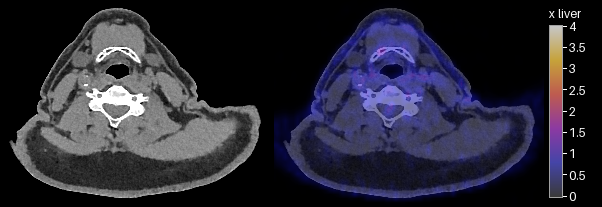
FDG PET/CT, axial slice; left: CT; right: fused PET/CT.
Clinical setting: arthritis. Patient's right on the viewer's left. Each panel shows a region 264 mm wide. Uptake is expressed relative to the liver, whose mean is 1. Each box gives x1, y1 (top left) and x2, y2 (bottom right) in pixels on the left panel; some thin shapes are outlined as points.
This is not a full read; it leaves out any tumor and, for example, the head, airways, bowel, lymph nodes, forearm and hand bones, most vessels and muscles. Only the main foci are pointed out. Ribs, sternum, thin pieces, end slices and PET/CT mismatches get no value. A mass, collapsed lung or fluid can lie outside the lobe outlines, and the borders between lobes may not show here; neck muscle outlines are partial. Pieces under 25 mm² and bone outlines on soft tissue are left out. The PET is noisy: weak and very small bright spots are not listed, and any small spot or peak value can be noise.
The slice passes through the middle of the neck.
Cervical vertebra x1=101 y1=85 x2=131 y2=104 and x1=86 y1=90 x2=96 y2=95 and x1=140 y1=94 x2=148 y2=101 and outline 94,99 112,119 119,119 137,104 142,105 143,115 126,116 120,120 119,129 115,130 109,127 109,120 102,112 89,109 87,105: mean uptake 0.7 times the liver's.